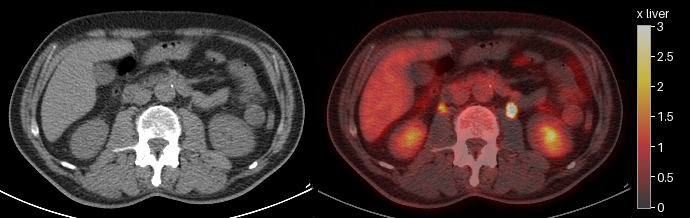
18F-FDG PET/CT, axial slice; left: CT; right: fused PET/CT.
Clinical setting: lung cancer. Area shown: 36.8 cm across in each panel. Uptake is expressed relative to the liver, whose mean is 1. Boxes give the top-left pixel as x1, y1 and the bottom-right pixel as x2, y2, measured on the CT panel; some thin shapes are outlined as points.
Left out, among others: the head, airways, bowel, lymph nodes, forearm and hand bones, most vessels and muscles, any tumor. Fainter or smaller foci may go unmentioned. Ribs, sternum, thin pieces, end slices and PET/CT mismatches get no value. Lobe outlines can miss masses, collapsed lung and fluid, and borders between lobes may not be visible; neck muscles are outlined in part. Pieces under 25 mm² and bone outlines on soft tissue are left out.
Abdomen.
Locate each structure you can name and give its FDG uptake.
| Structure | Location | Uptake |
|---|---|---|
| gallbladder | x1=93 y1=63 x2=115 y2=84 | about 0.4 x liver |
| left kidney | x1=209 y1=116 x2=253 y2=156 | about 1.4 x liver |
| right kidney | x1=71 y1=119 x2=107 y2=157 | - |
| liver | x1=40 y1=40 x2=133 y2=140 | mean uptake on this slice 1.0 times the whole liver's mean |
| stomach with its contents | x1=148 y1=41 x2=189 y2=59 | about 0.3 x liver |
| aorta | x1=154 y1=82 x2=175 y2=100 | about 0.8 x liver |
| IVC | x1=131 y1=89 x2=151 y2=103 | - |
| left paraspinal muscles | x1=163 y1=158 x2=222 y2=192 | about 0.3 x liver |
| right paraspinal muscles | x1=86 y1=157 x2=149 y2=194 | about 0.3 x liver |
| left psoas muscle | x1=181 y1=111 x2=203 y2=148 | about 0.1 x liver |
| right psoas muscle | x1=110 y1=110 x2=133 y2=146 | about 0.3 x liver |
| vertebrae (parts of two levels) | x1=132 y1=106 x2=179 y2=166 and x1=116 y1=147 x2=130 y2=150 and outline 166,151 169,153 171,161 162,165 159,170 160,182 154,185 152,182 155,173 154,167 150,164 140,164 147,152 157,163 | about 0.9 x liver |
| right ribs | x1=32 y1=129 x2=37 y2=135 and x1=61 y1=162 x2=74 y2=168 | - |
| left rib | x1=249 y1=162 x2=256 y2=168 | - |
On PET there is increased uptake at x1=228 y1=130 x2=237 y2=141, in or next to the left kidney (up to 2.9 x liver).
Further areas of uptake in the abdomen or pelvis: x1=189 y1=103 x2=198 y2=116; peak above the display maximum of 3 x liver.